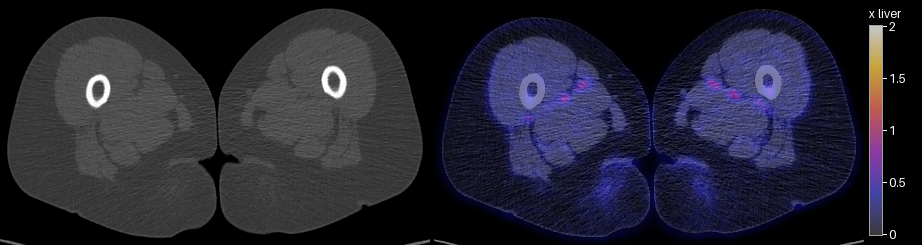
18F-FDG PET/CT, axial view (bone window); left: CT; right: fused PET/CT.
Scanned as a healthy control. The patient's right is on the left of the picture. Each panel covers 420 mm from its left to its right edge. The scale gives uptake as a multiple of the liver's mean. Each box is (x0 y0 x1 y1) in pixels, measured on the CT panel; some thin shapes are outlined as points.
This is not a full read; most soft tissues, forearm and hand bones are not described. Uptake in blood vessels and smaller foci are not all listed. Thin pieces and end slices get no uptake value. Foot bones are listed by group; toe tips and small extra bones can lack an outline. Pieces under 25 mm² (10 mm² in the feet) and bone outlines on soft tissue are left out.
Thigh level.
Left gluteus maximus at (332 135 351 162). Right gluteus maximus (81 143 111 175): mean uptake 0.2 times the liver's. Left femur (321 64 347 99): mean uptake 0.3 times the liver's. Right femur, (85 73 110 108), mean uptake 0.3 times the liver's.